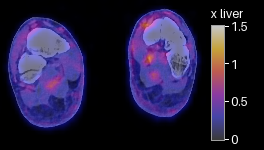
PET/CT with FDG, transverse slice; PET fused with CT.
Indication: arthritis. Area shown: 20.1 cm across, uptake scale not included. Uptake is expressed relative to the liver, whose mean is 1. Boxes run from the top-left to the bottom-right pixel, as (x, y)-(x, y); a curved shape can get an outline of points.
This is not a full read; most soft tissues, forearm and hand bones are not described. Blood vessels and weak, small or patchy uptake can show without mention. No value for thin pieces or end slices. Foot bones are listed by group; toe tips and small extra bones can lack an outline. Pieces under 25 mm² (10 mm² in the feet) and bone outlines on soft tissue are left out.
Ankle or foot level.
The left tarsal bones are at (143, 17)-(189, 76), mean uptake 0.1 times the liver's. The right tarsal bones are at (18, 28)-(68, 84), mean uptake 0.1 times the liver's.